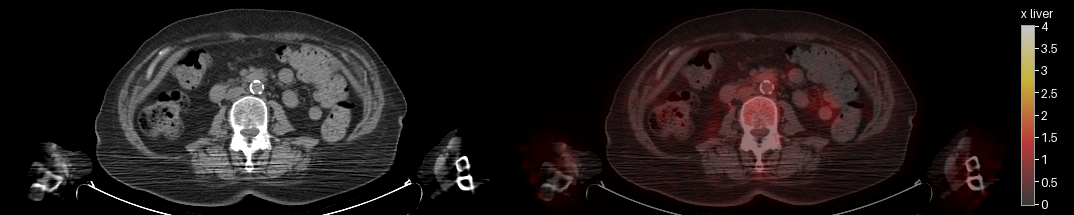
FDG PET/CT, axial slice; left: CT; right: fused PET/CT.
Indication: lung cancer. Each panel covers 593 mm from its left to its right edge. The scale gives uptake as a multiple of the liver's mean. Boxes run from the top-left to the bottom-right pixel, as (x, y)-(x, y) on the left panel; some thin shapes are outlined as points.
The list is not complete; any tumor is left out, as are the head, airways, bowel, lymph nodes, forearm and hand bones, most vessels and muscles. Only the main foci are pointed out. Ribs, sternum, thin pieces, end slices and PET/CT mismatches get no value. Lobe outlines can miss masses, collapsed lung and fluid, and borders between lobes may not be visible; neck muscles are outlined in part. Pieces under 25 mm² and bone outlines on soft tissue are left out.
The slice passes through the abdomen.
Aorta: (249, 81)-(263, 92). Inferior vena cava at (226, 87)-(243, 97). The left deep back muscles are at (256, 144)-(303, 177), mean uptake 0.3 times the liver's. Right deep back muscles (194, 148)-(242, 179): mean uptake 0.3 times the liver's. Left psoas (271, 102)-(290, 133): mean uptake 0.3 times the liver's. The right psoas is at (210, 109)-(224, 137), mean uptake 0.4 times the liver's. Vertebrae (parts of two levels) (230, 97)-(270, 149) and outline (257, 140) (263, 147) (250, 153) (250, 166) (252, 168) (250, 171) (247, 171) (247, 156) (241, 149) (235, 148) (237, 143) (242, 141) (249, 149): mean uptake 0.8 times the liver's.